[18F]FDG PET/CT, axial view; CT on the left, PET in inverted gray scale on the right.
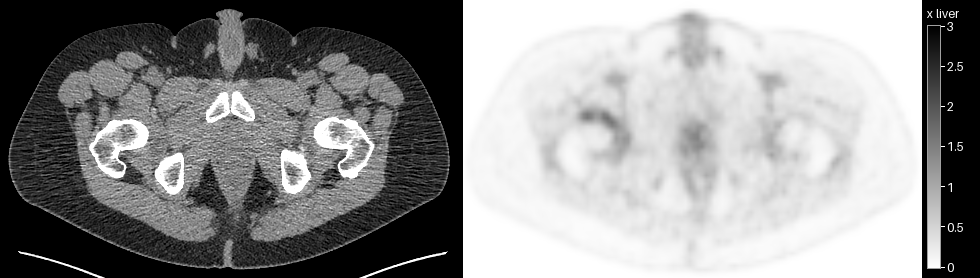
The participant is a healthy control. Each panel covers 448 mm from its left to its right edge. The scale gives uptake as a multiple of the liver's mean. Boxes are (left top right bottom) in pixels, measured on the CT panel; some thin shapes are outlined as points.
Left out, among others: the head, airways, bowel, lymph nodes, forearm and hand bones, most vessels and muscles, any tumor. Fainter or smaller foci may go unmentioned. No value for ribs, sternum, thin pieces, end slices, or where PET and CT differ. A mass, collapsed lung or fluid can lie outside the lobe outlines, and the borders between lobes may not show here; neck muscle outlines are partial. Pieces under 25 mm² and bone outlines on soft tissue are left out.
Pelvic level.
The left gluteus maximus is at (254 168 381 240), mean uptake 0.3 times the liver's. Right gluteus maximus, (88 173 211 240), mean uptake 0.3 times the liver's. The left iliopsoas is at (317 85 342 110), mean uptake 0.3 times the liver's. Right iliopsoas, (121 84 150 115), mean uptake 0.5 times the liver's. The left ischium is at (280 148 310 193), mean uptake 0.3 times the liver's. Left pubic body, (231 90 254 121), mean uptake 0.6 times the liver's. The right ischium is at (155 151 184 193), mean uptake 0.3 times the liver's. Right pubic body, (206 91 228 123), mean uptake 0.5 times the liver's. The left femur is at (313 117 373 177), mean uptake 0.2 times the liver's. Right femur (89 119 148 177): mean uptake 0.2 times the liver's.